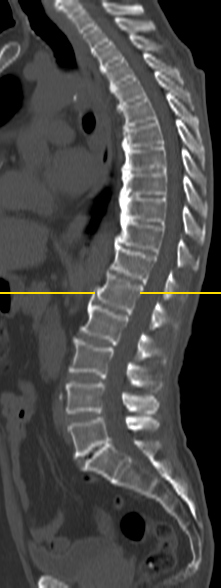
Sagittal CT along the spine; the yellow line, broken over the vertebra, marks the level of the next picture.
The line crosses the L1 vertebral body.
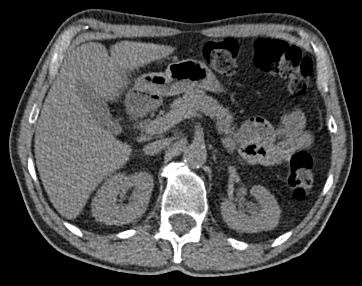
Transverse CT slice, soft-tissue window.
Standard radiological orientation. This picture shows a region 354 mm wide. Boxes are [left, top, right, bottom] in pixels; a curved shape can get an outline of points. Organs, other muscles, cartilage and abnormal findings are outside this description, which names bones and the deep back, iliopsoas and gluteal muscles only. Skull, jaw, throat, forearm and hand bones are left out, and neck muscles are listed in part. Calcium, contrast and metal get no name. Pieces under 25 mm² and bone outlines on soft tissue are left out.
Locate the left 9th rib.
At [329, 117, 335, 131].
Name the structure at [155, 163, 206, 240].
L1 vertebra.
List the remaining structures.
Right 10th rib: [28, 158, 34, 179]
Part of T12: outline 166,232 172,232 180,238 187,234 192,234 195,237 195,240 189,240 180,246 179,262 173,260 172,243 163,237
Right 9th rib: [29, 104, 37, 122]
Left 10th rib: [325, 175, 331, 191]
Left deep back muscles: [185, 240, 250, 266]
Right 12th rib: [117, 230, 134, 237]
Left 11th rib: [272, 232, 291, 245]
Left 12th rib: [229, 240, 247, 248]
Right 11th rib: [65, 223, 81, 234]
Right deep back muscles: [94, 235, 170, 263]